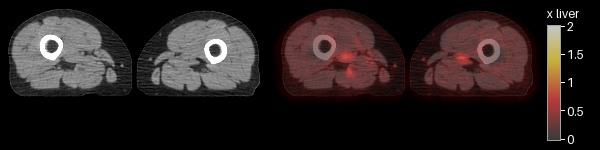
[18F]FDG PET/CT, transverse slice; left: CT; right: fused PET/CT.
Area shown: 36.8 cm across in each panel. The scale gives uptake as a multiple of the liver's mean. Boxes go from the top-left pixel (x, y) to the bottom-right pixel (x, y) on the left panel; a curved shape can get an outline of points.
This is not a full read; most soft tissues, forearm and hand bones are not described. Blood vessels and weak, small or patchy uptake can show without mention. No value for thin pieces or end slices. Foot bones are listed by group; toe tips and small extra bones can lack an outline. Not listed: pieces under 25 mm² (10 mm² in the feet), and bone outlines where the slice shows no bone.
The slice passes through the thighs.
[{"structure": "left femur", "location": "(204, 39) to (226, 64)", "uptake": "mean uptake 0.2 times the liver's"}, {"structure": "right femur", "location": "(40, 34) to (62, 60)", "uptake": "mean uptake 0.2 times the liver's"}]